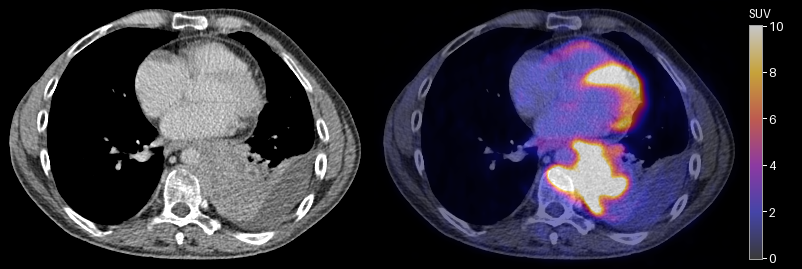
FDG PET/CT, axial slice; CT on the left, PET fused with CT on the right.
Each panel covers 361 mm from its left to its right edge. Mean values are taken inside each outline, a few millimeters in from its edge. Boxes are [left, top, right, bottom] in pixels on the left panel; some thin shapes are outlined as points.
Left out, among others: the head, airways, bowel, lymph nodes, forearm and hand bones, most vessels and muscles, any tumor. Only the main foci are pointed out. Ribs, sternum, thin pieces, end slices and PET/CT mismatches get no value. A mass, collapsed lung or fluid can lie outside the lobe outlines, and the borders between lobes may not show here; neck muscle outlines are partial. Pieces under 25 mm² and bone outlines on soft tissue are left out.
Thoracic level.
| Structure | Location | Uptake |
|---|---|---|
| right lower lobe | [48, 121, 163, 223] | SUVmean 0.4 |
| right middle lobe | [48, 29, 175, 128] | SUVmean 0.3 |
| left upper lobe | [230, 32, 312, 166] | SUVmean 0.7 |
| myocardium | outline 245,67 254,73 263,87 264,106 257,119 241,125 238,120 249,106 249,90 244,86 219,85 204,78 219,70 | above SUV 10, the top of the scale |
| left atrium | [162, 101, 235, 139] | SUVmean 2.3 |
| right atrium | [133, 57, 186, 117] | SUVmean 1.7 |
| left ventricle | [199, 81, 249, 119] | SUVmean 2.8 |
| right ventricle | [167, 41, 246, 83] | SUVmean 2.9 |
| aorta | [181, 147, 201, 165] | - |
| left deep back muscles | [185, 226, 231, 249] | SUVmean 0.9 |
| right deep back muscles | [125, 224, 174, 245] | SUVmean 0.8 |
| sternum | [173, 14, 206, 28] | - |
| vertebrae (parts of two levels) | [147, 169, 215, 233] and [176, 232, 183, 243] | SUVmean 1.5 |
| right ribs | [68, 32, 97, 54] and [44, 80, 57, 97] and [38, 110, 46, 132] and [41, 150, 49, 176] and outline 65,209 72,210 79,217 94,224 95,228 101,232 111,231 101,236 96,236 79,225 | - |
| left ribs | [284, 57, 311, 91] and [318, 120, 328, 142] and [315, 155, 325, 179] and [296, 195, 312, 220] and [233, 232, 272, 244] | - |
An area of increased uptake lies in the chest, left of the midline, next to the spine and the aorta, covering [169, 140, 258, 221]; peak above SUV 10, the top of the scale.